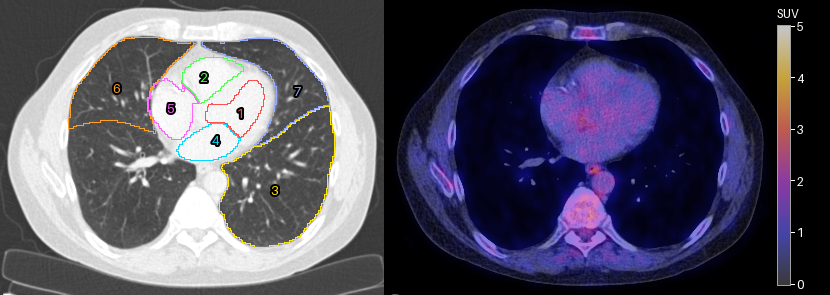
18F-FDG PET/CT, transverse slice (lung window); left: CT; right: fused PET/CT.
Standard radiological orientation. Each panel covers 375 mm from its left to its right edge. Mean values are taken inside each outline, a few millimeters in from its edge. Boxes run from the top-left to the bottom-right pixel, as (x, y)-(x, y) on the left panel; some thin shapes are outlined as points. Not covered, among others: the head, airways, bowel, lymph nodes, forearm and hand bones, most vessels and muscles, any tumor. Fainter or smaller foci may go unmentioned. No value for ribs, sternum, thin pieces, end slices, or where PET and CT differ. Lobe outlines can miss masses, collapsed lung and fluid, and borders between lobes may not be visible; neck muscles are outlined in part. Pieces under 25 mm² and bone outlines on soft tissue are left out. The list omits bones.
Thoracic level.
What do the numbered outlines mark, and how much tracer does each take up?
1: left ventricle, SUVmean 1.4
2: right ventricle, SUVmean 1.2
3: left lower lobe, SUVmean 0.3
4: left atrium, SUVmean 1.4
5: right atrium, SUVmean 1.3
6: right middle lobe, SUVmean 0.3
7: left upper lobe, SUVmean 0.3
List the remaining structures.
Right lower lobe: (67, 121)-(195, 248); SUVmean 0.4
Myocardium: outline (250, 69) (260, 69) (269, 75) (275, 87) (275, 105) (260, 136) (245, 145) (239, 141) (256, 122) (264, 106) (262, 84) (257, 79) (248, 79) (229, 102) (208, 103) (208, 100) (228, 81); SUVmean 1.1
Aorta: (204, 171)-(226, 193); SUVmean 1.6
Left deep back muscles: (202, 244)-(255, 268); SUVmean 1.1
Right deep back muscles: (141, 248)-(192, 270); SUVmean 1.1